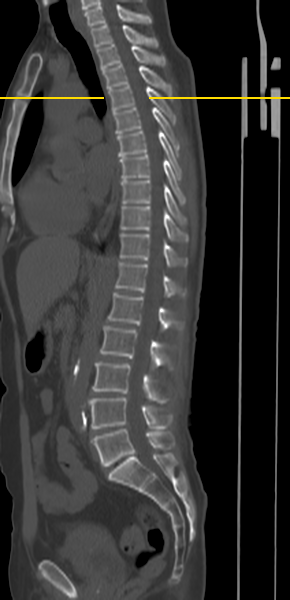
The yellow line on this side view shows where the following axial slice lies.
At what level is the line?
The slice is at T5.
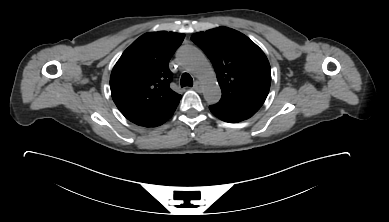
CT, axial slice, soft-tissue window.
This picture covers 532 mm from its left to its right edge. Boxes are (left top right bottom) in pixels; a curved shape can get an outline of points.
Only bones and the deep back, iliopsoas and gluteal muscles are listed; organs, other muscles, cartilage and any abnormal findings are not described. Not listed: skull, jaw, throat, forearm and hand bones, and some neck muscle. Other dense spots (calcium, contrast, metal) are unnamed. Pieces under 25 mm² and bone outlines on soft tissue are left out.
[{"structure": "T5 vertebra", "location": "(180 91 203 110) and outline 200,115 204,115 205,118 197,122 192,129 189,124 179,119 179,117 194,119"}, {"structure": "left 3rd rib", "location": "(249 35 267 52)"}, {"structure": "left 4th rib", "location": "(271 67 276 82)"}, {"structure": "left 5th rib", "location": "(265 91 273 108)"}, {"structure": "left 6th rib", "location": "(219 123 246 127)"}, {"structure": "right 3rd rib", "location": "(109 52 121 68)"}, {"structure": "right 4th rib", "location": "(104 85 110 98)"}, {"structure": "right 5th rib", "location": "(113 109 127 125)"}, {"structure": "sternum", "location": "(175 21 196 31)"}, {"structure": "left humerus", "location": "(322 57 340 75)"}, {"structure": "right humerus", "location": "(42 60 61 77)"}, {"structure": "left scapula", "location": "outline 286,103 293,105 293,108 290,111 276,115 271,119 264,130 252,134 253,132 263,128 269,119 274,116"}, {"structure": "right scapula", "location": "outline 95,112 98,113 121,137 131,138 132,140 130,142 123,139 109,126 99,124 93,120 92,114"}, {"structure": "left deep back muscles", "location": "(196 122 218 139)"}, {"structure": "right deep back muscles", "location": "(168 123 189 141)"}]